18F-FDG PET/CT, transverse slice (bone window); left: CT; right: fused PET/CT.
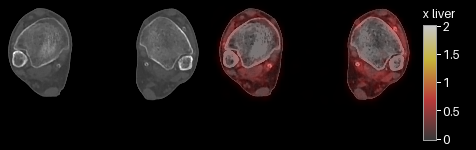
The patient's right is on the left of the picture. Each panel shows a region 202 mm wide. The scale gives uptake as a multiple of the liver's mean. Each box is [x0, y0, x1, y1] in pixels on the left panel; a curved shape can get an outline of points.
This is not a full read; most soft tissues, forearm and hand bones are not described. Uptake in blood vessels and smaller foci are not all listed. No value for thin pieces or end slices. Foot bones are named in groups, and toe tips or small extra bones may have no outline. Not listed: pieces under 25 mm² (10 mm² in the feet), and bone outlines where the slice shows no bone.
The slice passes through the lower legs.
Left fibula at [177, 52, 193, 70]. The right fibula is at [11, 49, 27, 65]. Left tibia [140, 17, 191, 68]: mean uptake 0.1 times the liver's. The right tibia is at [14, 19, 69, 67], mean uptake 0.1 times the liver's.